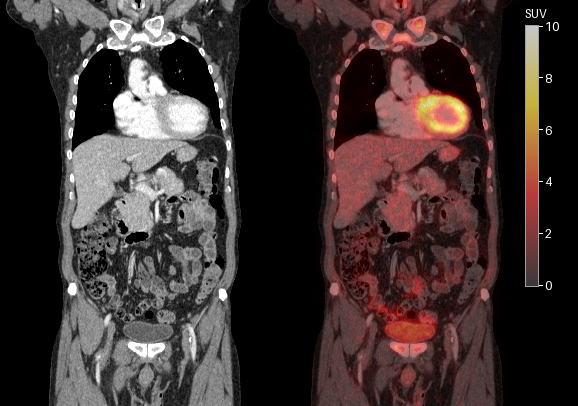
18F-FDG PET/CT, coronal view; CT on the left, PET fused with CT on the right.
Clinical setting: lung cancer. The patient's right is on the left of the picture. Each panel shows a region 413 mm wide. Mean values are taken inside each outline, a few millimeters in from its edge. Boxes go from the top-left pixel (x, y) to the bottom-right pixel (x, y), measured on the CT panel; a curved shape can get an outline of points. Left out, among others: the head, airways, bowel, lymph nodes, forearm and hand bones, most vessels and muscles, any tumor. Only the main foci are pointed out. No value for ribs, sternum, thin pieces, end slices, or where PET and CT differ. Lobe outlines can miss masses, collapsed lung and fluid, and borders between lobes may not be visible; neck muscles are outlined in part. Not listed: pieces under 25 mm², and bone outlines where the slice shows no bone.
The plane lies in the middle of the trunk.
[{"structure": "urinary bladder", "location": "(123, 321) to (171, 342)", "uptake": "peak SUV 4.7 in this picture"}, {"structure": "gallbladder", "location": "(114, 190) to (122, 196)"}, {"structure": "liver", "location": "(71, 134) to (184, 228)", "uptake": "SUVmean 1.9"}, {"structure": "right lower lobe", "location": "(72, 117) to (108, 148)", "uptake": "SUVmean 0.4"}, {"structure": "right middle lobe", "location": "(76, 91) to (117, 128)", "uptake": "SUVmean 0.4"}, {"structure": "left upper lobe", "location": "(160, 39) to (220, 126)", "uptake": "SUVmean 0.4"}, {"structure": "right upper lobe", "location": "(77, 49) to (122, 94)", "uptake": "SUVmean 0.4"}, {"structure": "pancreas", "location": "(121, 191) to (150, 228) and (154, 168) to (183, 195)", "uptake": "SUVmean 2.1"}, {"structure": "stomach", "location": "(176, 144) to (197, 161)", "uptake": "SUVmean 2.5"}, {"structure": "myocardium", "location": "(152, 93) to (208, 137)", "uptake": "SUVmean 6.3"}, {"structure": "right atrium", "location": "(112, 89) to (143, 135)", "uptake": "SUVmean 1.5"}, {"structure": "left ventricle", "location": "(170, 99) to (202, 133)", "uptake": "SUVmean 4.3"}, {"structure": "right ventricle", "location": "(137, 104) to (170, 138)", "uptake": "SUVmean 2.1"}, {"structure": "aorta", "location": "(128, 58) to (148, 101)", "uptake": "SUVmean 1.5"}, {"structure": "left external iliac or femoral artery", "location": "(186, 323) to (195, 352)"}, {"structure": "right external iliac or femoral artery", "location": "(104, 314) to (110, 326)"}, {"structure": "left external iliac or femoral vein", "location": "(182, 330) to (189, 353)"}, {"structure": "right external iliac or femoral vein", "location": "(102, 321) to (114, 355)"}, {"structure": "portal and splenic vein", "location": "(135, 182) to (164, 197) and (126, 155) to (134, 161)", "uptake": "SUVmean 1.4"}, {"structure": "main pulmonary artery", "location": "(148, 76) to (165, 95)", "uptake": "SUVmean 1.5"}, {"structure": "left iliopsoas", "location": "(201, 304) to (213, 342)"}, {"structure": "right iliopsoas", "location": "(77, 299) to (103, 354)", "uptake": "SUVmean 0.9"}, {"structure": "left pubic bone", "location": "(148, 343) to (164, 357)", "uptake": "SUVmean 3.2"}, {"structure": "left ilium", "location": "(219, 288) to (226, 299)"}, {"structure": "right pubic bone", "location": "(128, 342) to (145, 356)"}, {"structure": "right ilium", "location": "(68, 282) to (75, 294)"}, {"structure": "left clavicle", "location": "(145, 15) to (162, 36)"}, {"structure": "right clavicle", "location": "(110, 19) to (130, 39)"}, {"structure": "sternum", "location": "(129, 32) to (149, 48)"}, {"structure": "right ribs", "location": "(96, 43) to (101, 50) and (83, 59) to (87, 66) and (74, 76) to (77, 83) and (73, 95) to (75, 103) and (70, 110) to (73, 118) and (69, 128) to (72, 137) and (67, 149) to (70, 158) and (70, 174) to (73, 181)"}, {"structure": "left ribs", "location": "(167, 32) to (174, 40) and (182, 36) to (187, 40) and (198, 48) to (203, 55) and (208, 65) to (211, 73) and (213, 83) to (217, 90) and (218, 98) to (222, 107) and (220, 119) to (225, 129) and (226, 140) to (230, 148) and (226, 167) to (228, 176)"}]
Focal uptake in the left clavicle, at (151, 21) to (159, 30): peak SUV 5.1 in this picture. There is a focus of increased uptake in the right clavicle (peak SUV 5.1 in this picture), at (115, 24) to (125, 34). A focus of increased uptake lies over the right pubic bone, at (132, 345) to (138, 348); peak SUV 4.7 in this picture. A focus of increased uptake lies in the sternum, at (137, 35) to (145, 39); peak SUV 4.6 in this picture. Focal uptake in the lower neck, near the midline, at (133, 0) to (147, 5): peak SUV 4.1 in this picture. Focal uptake in the chest, near the midline, next to the sternum, at (138, 42) to (142, 44): peak SUV 3.1 in this picture.